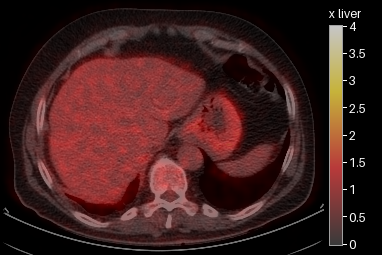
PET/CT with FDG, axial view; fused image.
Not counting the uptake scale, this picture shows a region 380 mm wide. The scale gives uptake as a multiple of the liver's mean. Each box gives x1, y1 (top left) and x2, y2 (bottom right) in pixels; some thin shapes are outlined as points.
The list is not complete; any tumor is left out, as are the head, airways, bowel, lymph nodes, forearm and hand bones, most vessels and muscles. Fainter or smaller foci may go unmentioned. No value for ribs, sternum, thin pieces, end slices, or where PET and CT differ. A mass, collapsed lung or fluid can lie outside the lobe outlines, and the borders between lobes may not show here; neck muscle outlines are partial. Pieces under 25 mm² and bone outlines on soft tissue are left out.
Level of the lung bases and upper abdomen.
On this slice:
Liver: x1=48 y1=57 x2=205 y2=202; mean uptake on this slice 1.0 times the whole liver's mean
Left lower lobe: outline 288,135 281,167 263,194 241,207 226,208 212,203 203,193 200,182 206,170 203,155 226,176 252,177 264,171 279,157 and x1=279 y1=86 x2=283 y2=93; mean uptake 0.3 times the liver's
Right lower lobe: outline 136,178 138,182 133,198 118,211 92,213 72,198 91,204 118,203
Spleen: x1=219 y1=144 x2=270 y2=175; mean uptake 0.7 times the liver's
Stomach: x1=179 y1=94 x2=241 y2=159; mean uptake 1.0 times the liver's
Aorta: x1=177 y1=145 x2=202 y2=170; mean uptake 0.8 times the liver's
Inferior vena cava: x1=148 y1=133 x2=160 y2=144
Left deep back muscles: x1=173 y1=210 x2=215 y2=230; mean uptake 0.3 times the liver's
Right deep back muscles: x1=125 y1=210 x2=165 y2=231; mean uptake 0.4 times the liver's
Vertebrae (parts of two levels): x1=144 y1=159 x2=196 y2=216 and x1=166 y1=215 x2=170 y2=227; mean uptake 1.0 times the liver's
Right ribs: x1=37 y1=100 x2=44 y2=131 and x1=39 y1=162 x2=51 y2=187 and x1=122 y1=207 x2=137 y2=219 and x1=74 y1=213 x2=107 y2=227
Left ribs: x1=285 y1=87 x2=294 y2=116 and x1=282 y1=147 x2=292 y2=172 and outline 260,202 262,204 257,210 242,218 231,219 229,217 and x1=202 y1=205 x2=216 y2=216